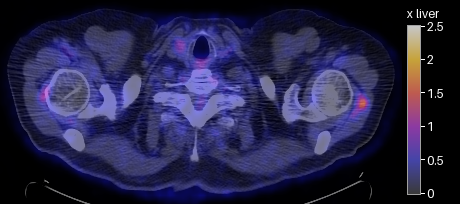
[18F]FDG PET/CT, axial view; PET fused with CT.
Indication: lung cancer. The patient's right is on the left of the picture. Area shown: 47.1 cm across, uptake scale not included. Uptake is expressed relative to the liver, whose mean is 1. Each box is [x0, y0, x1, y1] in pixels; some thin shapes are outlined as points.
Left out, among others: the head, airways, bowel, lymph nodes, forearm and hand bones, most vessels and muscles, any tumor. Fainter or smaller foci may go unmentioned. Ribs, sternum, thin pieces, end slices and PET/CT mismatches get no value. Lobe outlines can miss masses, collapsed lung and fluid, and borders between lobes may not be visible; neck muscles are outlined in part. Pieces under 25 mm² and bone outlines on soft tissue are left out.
The slice passes through the thoracic inlet.
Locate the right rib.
At [153, 92, 166, 101].
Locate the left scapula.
At [282, 87, 328, 121] and [315, 131, 331, 153].
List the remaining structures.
Right clavicle: [122, 77, 139, 107]
Right humerus: [45, 68, 89, 116]
Right deep back muscles: [164, 114, 190, 150]
Left humerus: [311, 70, 353, 117]
Right thyroid lobe: [179, 41, 186, 62]
Left rib: [235, 96, 243, 105]
Left deep back muscles: [202, 120, 229, 152]
Right scapula: [76, 85, 118, 119] and [64, 128, 83, 149]
Left clavicle: [261, 77, 274, 99]
Vertebrae (parts of four levels): [193, 70, 210, 74] and [184, 73, 216, 93] and [165, 83, 176, 86] and [226, 87, 238, 90] and [162, 94, 235, 128] and [163, 114, 172, 120] and [221, 118, 232, 126] and [191, 146, 197, 160]